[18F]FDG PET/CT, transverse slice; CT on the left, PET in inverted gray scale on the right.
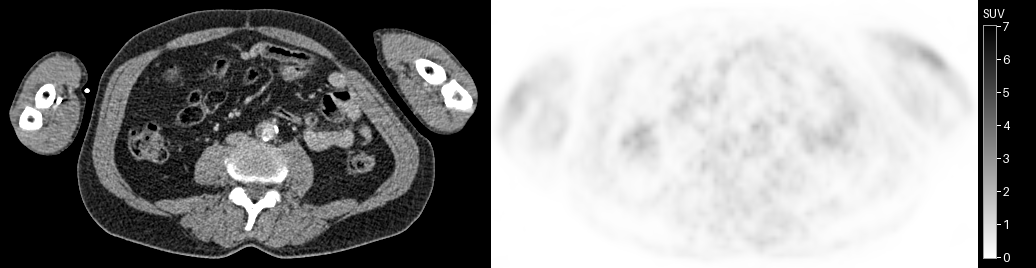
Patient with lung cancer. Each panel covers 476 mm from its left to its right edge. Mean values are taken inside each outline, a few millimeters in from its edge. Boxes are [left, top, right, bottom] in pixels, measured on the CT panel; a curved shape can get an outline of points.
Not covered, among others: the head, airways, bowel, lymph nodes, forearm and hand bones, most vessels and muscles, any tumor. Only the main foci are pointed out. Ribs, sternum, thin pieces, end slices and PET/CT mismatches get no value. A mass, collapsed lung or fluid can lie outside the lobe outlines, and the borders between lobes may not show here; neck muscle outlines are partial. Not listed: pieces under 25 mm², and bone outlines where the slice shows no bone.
Abdominal level.
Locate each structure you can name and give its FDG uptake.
Aorta, [259, 121, 277, 138], SUVmean about 1.2. Inferior vena cava at [226, 132, 248, 143]. Left deep back muscles, [258, 204, 320, 245], SUVmean about 0.7. Right deep back muscles [186, 203, 243, 243]: SUVmean about 0.5. Left psoas [284, 143, 311, 194]: SUVmean about 0.6. Right psoas, [196, 144, 226, 183], SUVmean about 0.7. The vertebrae (parts of two levels) are at [229, 167, 240, 178] and [276, 169, 285, 180] and [229, 187, 241, 199] and [269, 192, 280, 200] and outline 238,193 243,193 252,204 257,204 269,195 274,198 274,205 259,209 251,228 246,229 249,212 245,206 233,200.